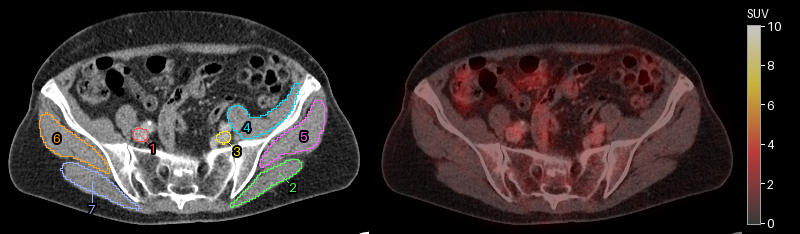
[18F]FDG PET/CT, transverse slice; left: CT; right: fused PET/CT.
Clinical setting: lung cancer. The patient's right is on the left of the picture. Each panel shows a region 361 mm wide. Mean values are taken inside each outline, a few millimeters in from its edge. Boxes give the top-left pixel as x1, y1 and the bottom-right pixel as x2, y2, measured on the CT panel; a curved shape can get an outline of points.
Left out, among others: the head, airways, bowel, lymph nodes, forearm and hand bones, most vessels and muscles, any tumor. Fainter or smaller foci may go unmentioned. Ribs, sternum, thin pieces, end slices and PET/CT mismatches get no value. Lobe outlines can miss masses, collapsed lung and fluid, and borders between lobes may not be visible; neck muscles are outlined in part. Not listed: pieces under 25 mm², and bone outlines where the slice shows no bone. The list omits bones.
The slice passes through the pelvis.
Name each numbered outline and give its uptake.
1: right iliac vein
2: left gluteus maximus, SUVmean 0.7
3: left iliac vein
4: left iliopsoas, SUVmean 0.8
5: left gluteus medius, SUVmean 0.8
6: right gluteus medius, SUVmean 0.8
7: right gluteus maximus, SUVmean 0.6
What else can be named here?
Left iliac artery: x1=222 y1=123 x2=230 y2=130
Right iliac artery: x1=140 y1=120 x2=153 y2=130
Left deep back muscles: x1=188 y1=202 x2=209 y2=211
Right deep back muscles: x1=150 y1=199 x2=176 y2=211
Right gluteus minimus: x1=50 y1=102 x2=59 y2=114
Right iliopsoas: x1=70 y1=100 x2=136 y2=141; SUVmean 1.0